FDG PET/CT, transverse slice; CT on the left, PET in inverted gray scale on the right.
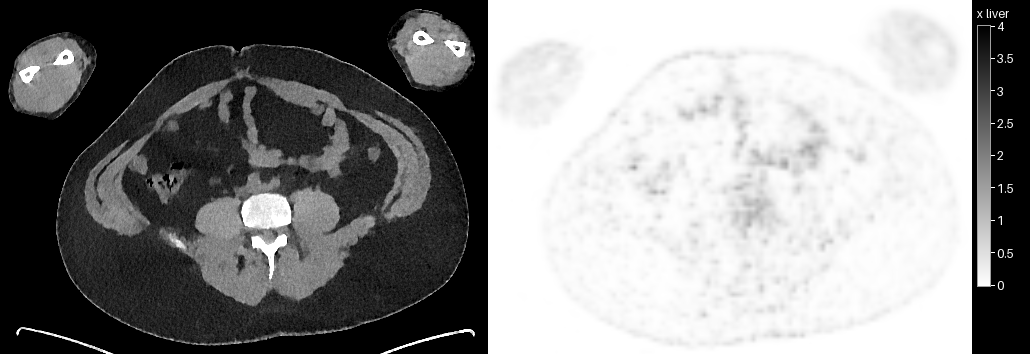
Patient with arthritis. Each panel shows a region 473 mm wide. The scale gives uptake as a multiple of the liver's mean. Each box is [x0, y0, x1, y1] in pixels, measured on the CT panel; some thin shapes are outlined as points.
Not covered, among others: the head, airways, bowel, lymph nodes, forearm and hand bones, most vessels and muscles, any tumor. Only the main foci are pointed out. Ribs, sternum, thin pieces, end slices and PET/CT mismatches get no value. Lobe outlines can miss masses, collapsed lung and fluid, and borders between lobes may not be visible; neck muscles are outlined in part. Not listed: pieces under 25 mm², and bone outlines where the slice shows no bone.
Level of the iliac crests.
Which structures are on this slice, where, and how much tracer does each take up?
On this slice:
- Left common iliac artery: [269, 178, 279, 188]
- Right common iliac artery: [248, 174, 259, 186]
- Left common iliac vein: [252, 183, 270, 191]
- Right common iliac vein: [237, 186, 251, 197]
- Left deep back muscles: [277, 241, 341, 296]; mean uptake 0.2 times the liver's
- Right deep back muscles: [203, 249, 267, 300]; mean uptake 0.2 times the liver's
- Left psoas: [292, 190, 336, 231]; mean uptake 0.2 times the liver's
- Right psoas: [199, 198, 239, 237]; mean uptake 0.2 times the liver's
- Right ilium: [166, 232, 188, 250]
- Vertebra: [240, 194, 291, 228] and outline 279,237 285,237 286,242 274,252 272,259 274,267 269,279 269,259 260,248 253,247 253,240 260,239 269,246; mean uptake 0.8 times the liver's